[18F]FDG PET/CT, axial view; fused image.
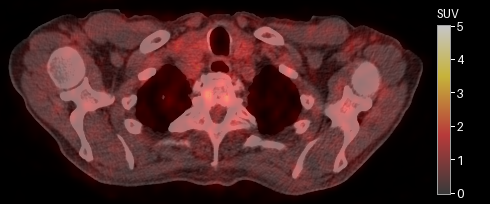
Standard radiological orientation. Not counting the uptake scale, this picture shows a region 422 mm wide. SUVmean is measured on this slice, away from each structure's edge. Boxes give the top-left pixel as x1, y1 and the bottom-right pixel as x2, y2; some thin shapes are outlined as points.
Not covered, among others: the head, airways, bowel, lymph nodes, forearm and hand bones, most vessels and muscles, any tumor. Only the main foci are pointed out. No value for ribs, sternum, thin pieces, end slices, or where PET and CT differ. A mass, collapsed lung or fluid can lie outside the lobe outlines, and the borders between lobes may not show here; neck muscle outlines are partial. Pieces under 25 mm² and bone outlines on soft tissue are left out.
Lower neck and top of the chest.
The left upper lobe is at x1=248 y1=67 x2=300 y2=131, SUVmean 0.5. Right upper lobe x1=138 y1=65 x2=190 y2=129: SUVmean 0.6. Left thyroid lobe: x1=224 y1=23 x2=240 y2=56. The right thyroid lobe is at x1=199 y1=26 x2=213 y2=51. Left deep back muscles x1=221 y1=132 x2=244 y2=160: SUVmean 0.6. Right deep back muscles x1=181 y1=132 x2=210 y2=160: SUVmean 0.8. The left clavicle is at x1=255 y1=27 x2=284 y2=46, SUVmean 1.0. Right clavicle x1=139 y1=31 x2=168 y2=55: SUVmean 0.7. Left humerus x1=348 y1=60 x2=381 y2=100: SUVmean 0.7. Right humerus x1=47 y1=46 x2=86 y2=91: SUVmean 0.7. Left scapula, outline 346,85 359,98 371,101 371,106 356,116 359,129 345,149 346,164 339,170 334,169 344,136 332,128 309,147 311,150 294,176 293,170 301,152 332,124 315,103 338,100, SUVmean 1.1. The right scapula is at outline 86,79 92,88 115,95 111,103 83,116 82,128 91,151 89,160 80,154 81,142 69,119 76,106 60,96 60,92 71,90 and x1=118 y1=136 x2=132 y2=166, SUVmean 0.9. The vertebrae (parts of four levels) are at x1=202 y1=73 x2=229 y2=80 and x1=199 y1=81 x2=235 y2=106 and outline 202,108 207,108 214,124 222,123 229,109 233,108 234,114 249,125 248,129 237,127 224,134 218,143 214,163 215,146 208,132 200,127 184,129 185,123 196,117 and x1=245 y1=138 x2=254 y2=144, SUVmean 1.5. Right ribs: x1=139 y1=68 x2=155 y2=80 and x1=193 y1=83 x2=199 y2=92 and x1=122 y1=95 x2=137 y2=109 and x1=169 y1=104 x2=196 y2=131 and x1=125 y1=119 x2=141 y2=132. Left ribs at x1=279 y1=65 x2=297 y2=78 and x1=236 y1=81 x2=242 y2=91 and x1=301 y1=95 x2=312 y2=107 and x1=238 y1=104 x2=256 y2=124 and x1=295 y1=121 x2=307 y2=132 and x1=253 y1=137 x2=283 y2=148.